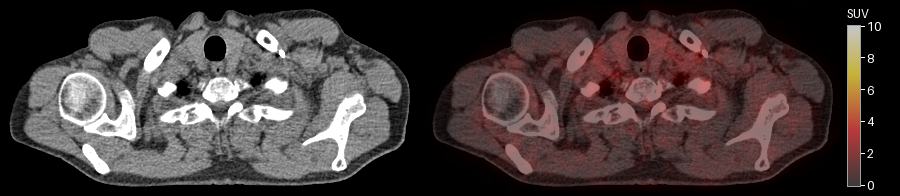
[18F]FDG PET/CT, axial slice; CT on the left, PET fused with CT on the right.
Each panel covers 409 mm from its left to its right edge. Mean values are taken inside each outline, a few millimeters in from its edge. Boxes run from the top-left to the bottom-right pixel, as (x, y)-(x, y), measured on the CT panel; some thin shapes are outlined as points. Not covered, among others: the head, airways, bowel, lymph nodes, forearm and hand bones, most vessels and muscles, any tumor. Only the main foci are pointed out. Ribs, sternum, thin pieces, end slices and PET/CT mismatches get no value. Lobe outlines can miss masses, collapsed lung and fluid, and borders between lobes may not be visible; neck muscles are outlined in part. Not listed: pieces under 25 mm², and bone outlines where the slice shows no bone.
The slice passes through the thoracic inlet.
Outlined structures:
Left thyroid lobe: (219, 31)-(239, 68); SUVmean 1.7
Right thyroid lobe: (189, 32)-(206, 67); SUVmean 1.6
Left deep back muscles: (228, 120)-(258, 151); SUVmean 0.9
Right deep back muscles: (183, 121)-(214, 153); SUVmean 0.7
Left clavicle: (257, 31)-(284, 57); SUVmean 1.4
Right clavicle: (144, 39)-(168, 77); SUVmean 1.3
Right humerus: (59, 72)-(106, 128); SUVmean 0.6
Left scapula: outline (352, 93) (362, 97) (365, 109) (349, 124) (344, 168) (334, 169) (332, 164) (338, 144) (333, 138) (303, 142) (322, 130) (342, 97); SUVmean 1.0
Right scapula: (84, 92)-(135, 138) and (82, 144)-(107, 172); SUVmean 0.9
Vertebrae (parts of two levels): (203, 78)-(238, 100) and (229, 103)-(259, 122) and (182, 104)-(211, 123); SUVmean 1.1
Right ribs: (159, 83)-(176, 96) and (162, 104)-(194, 120)
Left ribs: (263, 80)-(285, 93) and (239, 83)-(247, 87) and (255, 106)-(290, 119)